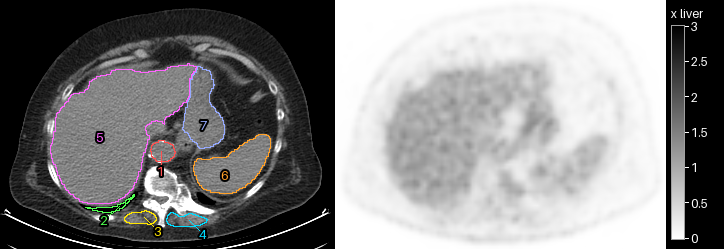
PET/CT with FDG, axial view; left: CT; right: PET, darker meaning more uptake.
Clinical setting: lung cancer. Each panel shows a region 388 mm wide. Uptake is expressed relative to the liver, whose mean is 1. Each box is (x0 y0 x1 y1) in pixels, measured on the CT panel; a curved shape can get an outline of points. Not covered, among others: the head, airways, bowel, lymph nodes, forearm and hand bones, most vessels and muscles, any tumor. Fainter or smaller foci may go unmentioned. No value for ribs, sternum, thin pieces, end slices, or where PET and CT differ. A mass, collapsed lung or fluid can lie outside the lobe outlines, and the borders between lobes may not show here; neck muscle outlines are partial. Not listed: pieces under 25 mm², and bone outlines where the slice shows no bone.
Level of the lung bases and upper abdomen.
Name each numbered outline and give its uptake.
1: aorta, mean uptake 0.8 times the liver's
2: right lower lobe
3: right deep back muscles, mean uptake 0.4 times the liver's
4: left deep back muscles, mean uptake 0.4 times the liver's
5: liver, mean uptake on this slice 1.0 times the whole liver's mean
6: spleen, mean uptake 0.7 times the liver's
7: stomach, mean uptake 0.9 times the liver's
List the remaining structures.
Left lower lobe: (197 193 213 203)
Inferior vena cava: (146 121 164 134)
Vertebrae (parts of two levels): (145 170 159 194) and outline 167,172 173,173 180,185 178,199 184,209 183,214 172,205 159,207 146,201 149,199 162,205 169,199 167,195 159,193 163,192 171,181 and (143 202 167 226)
Right ribs: (62 85 72 99) and (47 120 53 134) and (48 164 59 187) and (94 215 114 220)
Left ribs: (269 82 276 94) and (278 110 283 120) and (274 141 280 153) and (245 181 262 198) and outline 183,186 186,188 190,199 200,206 213,210 213,212 200,213 189,210 180,197 180,189